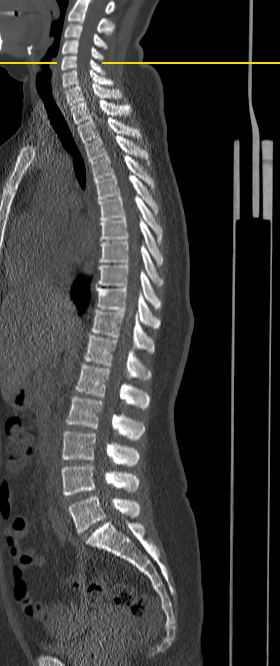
The yellow line on this side view shows where the following axial slice lies.
The line runs through the body of C5.
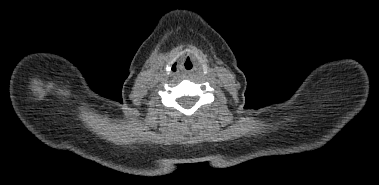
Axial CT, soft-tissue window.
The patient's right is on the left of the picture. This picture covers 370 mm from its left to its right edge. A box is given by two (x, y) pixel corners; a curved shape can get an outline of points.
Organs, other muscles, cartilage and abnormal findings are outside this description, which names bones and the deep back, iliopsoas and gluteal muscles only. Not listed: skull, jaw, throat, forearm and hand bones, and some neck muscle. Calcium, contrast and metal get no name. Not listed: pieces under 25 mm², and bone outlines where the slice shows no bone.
Labeled structures:
- C5 vertebra: (159, 81)-(213, 114) and (204, 82)-(210, 89)